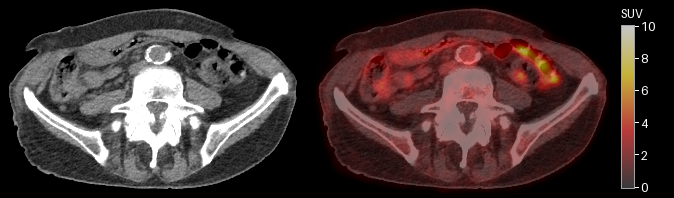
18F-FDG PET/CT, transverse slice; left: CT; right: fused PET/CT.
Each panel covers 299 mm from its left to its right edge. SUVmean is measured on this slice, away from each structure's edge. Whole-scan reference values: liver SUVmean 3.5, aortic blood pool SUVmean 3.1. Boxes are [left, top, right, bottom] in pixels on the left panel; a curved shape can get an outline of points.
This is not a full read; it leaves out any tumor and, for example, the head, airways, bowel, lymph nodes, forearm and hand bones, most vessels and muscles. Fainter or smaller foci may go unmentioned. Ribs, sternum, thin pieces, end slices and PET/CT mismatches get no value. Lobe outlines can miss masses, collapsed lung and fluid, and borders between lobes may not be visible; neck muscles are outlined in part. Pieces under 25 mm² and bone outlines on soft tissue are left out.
Level of the iliac crests.
| Structure | Location | Uptake |
|---|---|---|
| aorta | [147, 45, 167, 59] | - |
| left deep back muscles | [161, 143, 198, 178] | SUVmean 1.1 |
| right deep back muscles | [110, 136, 148, 178] | SUVmean 1.1 |
| left gluteus medius | outline 270,106 274,107 273,111 260,128 240,141 224,147 232,135 | SUVmean 1.2 |
| right gluteus medius | [42, 122, 76, 144] | - |
| left psoas | [187, 81, 218, 107] | SUVmean 1.1 |
| right psoas | [82, 88, 126, 114] | SUVmean 1.0 |
| left ilium | outline 279,73 287,84 286,92 233,132 210,161 203,164 201,150 210,127 227,123 251,109 | SUVmean 1.5 |
| right ilium | outline 24,89 62,121 83,131 97,132 106,151 104,160 99,162 75,139 33,111 26,103 | SUVmean 1.5 |
| sacrum | [191, 119, 197, 126] | - |
| vertebra | [111, 70, 202, 121] and outline 141,123 145,123 156,137 167,125 175,137 174,144 167,140 158,147 154,166 150,165 153,158 151,145 143,138 134,137 | SUVmean 1.8 |
Further areas of uptake in the abdomen or pelvis: [207, 46, 238, 72]; peak SUV 8.4 in this picture.